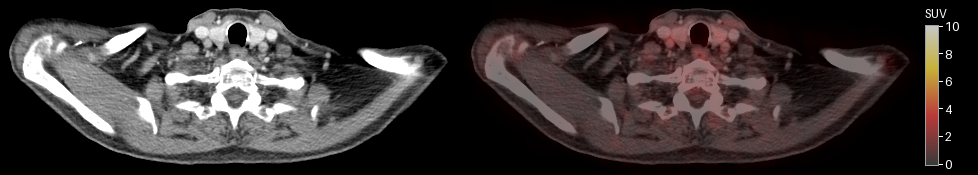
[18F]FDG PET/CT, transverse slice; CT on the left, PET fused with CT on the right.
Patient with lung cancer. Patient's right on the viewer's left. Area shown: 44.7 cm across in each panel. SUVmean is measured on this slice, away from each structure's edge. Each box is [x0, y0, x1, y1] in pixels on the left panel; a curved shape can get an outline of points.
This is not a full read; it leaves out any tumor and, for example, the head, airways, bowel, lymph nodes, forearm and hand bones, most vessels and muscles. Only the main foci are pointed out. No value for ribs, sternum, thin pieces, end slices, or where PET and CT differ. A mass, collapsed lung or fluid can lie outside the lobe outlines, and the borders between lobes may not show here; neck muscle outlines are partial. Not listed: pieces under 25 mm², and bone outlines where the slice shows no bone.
The slice passes through the thoracic inlet.
Outlined structures:
Left lobe of the thyroid: [245, 24, 264, 47]; mean SUV 1.6
Right lobe of the thyroid: [209, 20, 233, 49]; mean SUV 1.5
Left paraspinal muscles: [239, 114, 269, 140]; mean SUV 0.8
Right paraspinal muscles: [198, 114, 228, 142]; mean SUV 0.7
Left clavicle: [360, 49, 420, 73]
Right clavicle: [106, 26, 146, 51] and [59, 43, 64, 51]; mean SUV 0.3
Right scapula: outline 43,35 51,36 55,44 60,43 58,52 43,62 44,71 107,122 113,132 98,128 68,101 25,75 26,56 33,42 and [138, 99, 155, 131]; mean SUV 0.5
Vertebrae (parts of three levels): [222, 60, 251, 70] and [212, 71, 260, 128] and [196, 103, 217, 117] and [253, 103, 272, 120]; mean SUV 1.1
Right ribs: [166, 69, 218, 83] and [178, 101, 200, 111]
Left ribs: [257, 75, 303, 88] and [270, 103, 291, 113]